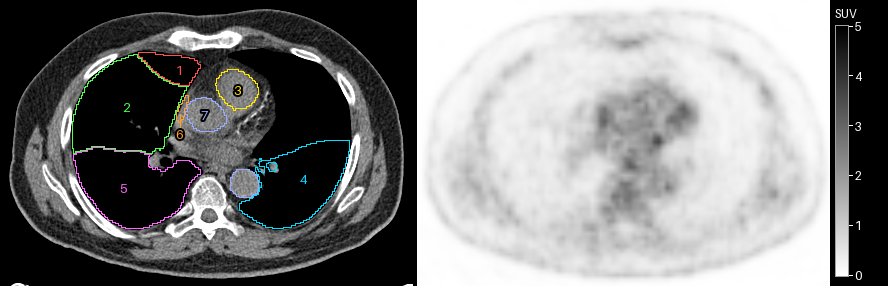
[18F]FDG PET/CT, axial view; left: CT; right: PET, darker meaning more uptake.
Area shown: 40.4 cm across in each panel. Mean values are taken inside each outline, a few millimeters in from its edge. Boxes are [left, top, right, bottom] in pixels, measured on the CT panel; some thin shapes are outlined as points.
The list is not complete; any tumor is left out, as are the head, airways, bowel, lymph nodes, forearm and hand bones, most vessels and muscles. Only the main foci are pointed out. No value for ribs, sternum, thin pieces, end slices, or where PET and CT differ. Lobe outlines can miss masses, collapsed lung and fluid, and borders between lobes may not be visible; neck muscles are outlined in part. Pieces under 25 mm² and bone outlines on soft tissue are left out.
Chest.
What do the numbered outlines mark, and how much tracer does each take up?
1: upper lobe of the right lung
2: middle lobe of the right lung, mean SUV 0.5
3: top of the right ventricular outflow tract or start of the pulmonary artery, mean SUV 1.6
4: lower lobe of the left lung, mean SUV 0.5
5: lower lobe of the right lung, mean SUV 0.5
6: right atrium
7: aorta, mean SUV 1.9
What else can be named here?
Upper lobe of the left lung: [230, 49, 349, 159]; mean SUV 0.3
Left atrium: [195, 135, 240, 162]; mean SUV 2.0
Pulmonary artery: [235, 109, 244, 113]
Left paraspinal muscles: [213, 231, 260, 253]; mean SUV 1.2
Right paraspinal muscles: [156, 231, 203, 251]; mean SUV 1.1
Left scapula: [338, 187, 362, 210]
Right scapula: outline 43,166 64,188 77,213 72,211 62,197 48,184 43,173
Sternum: [192, 33, 222, 49]
Vertebrae (parts of two levels): [172, 177, 243, 236] and [202, 231, 214, 237]; mean SUV 2.2
Right ribs: [84, 55, 115, 79] and [61, 109, 71, 148] and outline 70,177 74,177 86,199 101,217 119,231 134,237 115,236 98,225 76,197 and [179, 204, 191, 215] and [164, 222, 174, 232]
Left ribs: [292, 49, 320, 62] and [338, 74, 354, 105] and outline 356,135 358,151 354,170 332,206 338,196 and [227, 206, 232, 214]